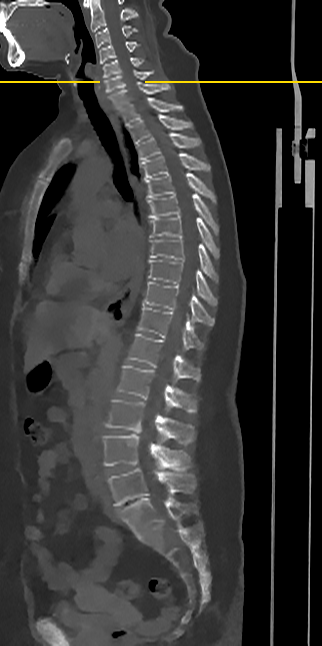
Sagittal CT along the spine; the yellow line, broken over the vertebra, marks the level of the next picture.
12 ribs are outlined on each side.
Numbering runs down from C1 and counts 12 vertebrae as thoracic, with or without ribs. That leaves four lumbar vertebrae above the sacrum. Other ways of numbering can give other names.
Level: C6.
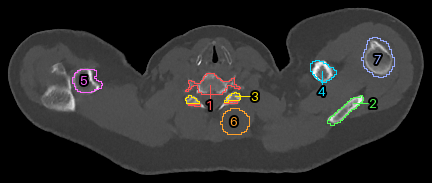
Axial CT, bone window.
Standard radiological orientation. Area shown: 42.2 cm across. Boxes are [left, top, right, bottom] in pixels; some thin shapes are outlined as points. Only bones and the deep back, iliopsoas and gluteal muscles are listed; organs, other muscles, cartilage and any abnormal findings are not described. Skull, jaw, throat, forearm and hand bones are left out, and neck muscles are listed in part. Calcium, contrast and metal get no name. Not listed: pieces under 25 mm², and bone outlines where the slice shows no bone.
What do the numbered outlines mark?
1: C6 vertebra
2: left scapula
3: C7 vertebra
4: left clavicle
5: right clavicle
6: left deep back muscles (part)
7: left humerus
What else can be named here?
Right scapula: [43, 63, 79, 112]
Right deep back muscles (part): [176, 108, 206, 134]